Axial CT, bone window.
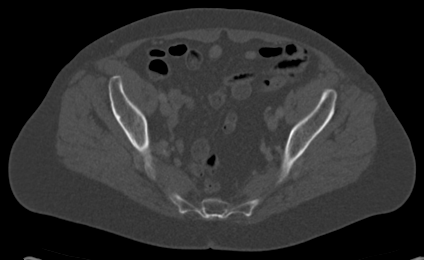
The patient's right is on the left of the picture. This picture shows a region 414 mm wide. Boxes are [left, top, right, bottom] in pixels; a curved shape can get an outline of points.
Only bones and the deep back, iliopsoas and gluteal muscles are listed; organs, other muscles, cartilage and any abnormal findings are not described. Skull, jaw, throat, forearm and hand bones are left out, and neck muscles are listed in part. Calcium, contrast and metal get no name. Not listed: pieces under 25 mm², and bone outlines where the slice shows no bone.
Pelvis.
Left ilium at outline 326,88 336,91 331,118 292,164 286,177 276,183 290,130 317,106. The right ilium is at outline 113,76 120,78 129,100 145,116 154,178 147,173 143,156 130,143 113,115 109,97 109,81. Sacrum: [169, 193, 259, 218]. The left gluteus maximus is at outline 355,159 363,159 365,167 354,180 312,195 269,217 256,215 261,205 312,171. The right gluteus maximus is at outline 63,139 79,147 100,151 125,164 174,205 174,214 161,214 115,187 69,166 59,155 59,141. The left gluteus medius is at [304, 98, 372, 167]. Right gluteus medius at outline 73,87 85,91 86,107 92,120 105,131 112,145 128,154 128,160 119,157 111,147 84,147 63,138 59,126 61,104 66,91. Left gluteus minimus at outline 347,90 354,91 357,98 345,120 325,140 310,146 310,142 332,120 340,96. Right gluteus minimus: outline 92,79 102,82 106,106 122,128 126,141 113,135 93,109 89,95. Left iliopsoas at [284, 73, 336, 121]. The right iliopsoas is at [104, 62, 155, 112].